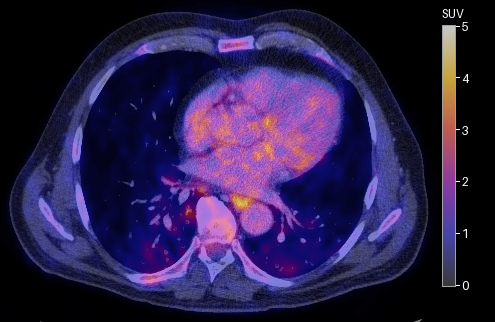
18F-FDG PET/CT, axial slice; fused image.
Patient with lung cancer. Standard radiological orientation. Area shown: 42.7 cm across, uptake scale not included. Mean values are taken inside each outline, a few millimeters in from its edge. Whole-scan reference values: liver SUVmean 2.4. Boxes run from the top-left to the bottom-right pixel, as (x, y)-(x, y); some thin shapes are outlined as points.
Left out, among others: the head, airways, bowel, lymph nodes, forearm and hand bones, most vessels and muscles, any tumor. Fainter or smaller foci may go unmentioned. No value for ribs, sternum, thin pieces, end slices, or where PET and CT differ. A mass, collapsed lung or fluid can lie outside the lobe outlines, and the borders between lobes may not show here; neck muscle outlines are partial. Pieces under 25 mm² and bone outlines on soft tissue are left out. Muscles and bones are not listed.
Thoracic level.
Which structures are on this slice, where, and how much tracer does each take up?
[{"structure": "left lower lobe", "location": "(245, 186)-(361, 274) and (296, 214)-(309, 225)", "uptake": "SUVmean about 0.6, well below the liver"}, {"structure": "right lower lobe", "location": "(81, 155)-(201, 272)", "uptake": "SUVmean about 0.8, well below the liver"}, {"structure": "right middle lobe", "location": "(80, 52)-(216, 175)", "uptake": "SUVmean about 0.5, well below the liver"}, {"structure": "left upper lobe", "location": "(285, 81)-(370, 197)", "uptake": "SUVmean about 0.6, well below the liver"}, {"structure": "myocardium", "location": "outline (303, 78) (325, 79) (336, 89) (341, 99) (341, 122) (330, 149) (319, 163) (302, 174) (283, 177) (277, 169) (305, 158) (319, 143) (328, 123) (328, 98) (321, 89) (303, 89) (267, 129) (255, 125) (254, 115) (277, 93)", "uptake": "SUVmean about 1.9, below the liver"}, {"structure": "left atrium", "location": "(202, 143)-(276, 191)", "uptake": "SUVmean about 2.1, similar to the liver"}, {"structure": "right atrium", "location": "(180, 89)-(213, 148)", "uptake": "SUVmean about 2.1, similar to the liver"}, {"structure": "left ventricle", "location": "(251, 89)-(328, 168)", "uptake": "SUVmean about 2.1, similar to the liver"}, {"structure": "right ventricle", "location": "(212, 66)-(304, 114)", "uptake": "SUVmean about 1.6, below the liver"}, {"structure": "aorta", "location": "(206, 112)-(250, 143) and (240, 204)-(273, 235)", "uptake": "SUVmean about 2.1, similar to the liver"}]
There is a focus of increased uptake in the chest, left of the midline, next to the aorta (peak SUV 4.2 in this picture), at (232, 197)-(250, 207).